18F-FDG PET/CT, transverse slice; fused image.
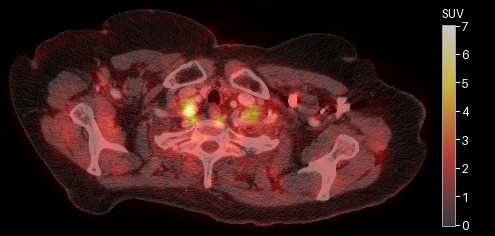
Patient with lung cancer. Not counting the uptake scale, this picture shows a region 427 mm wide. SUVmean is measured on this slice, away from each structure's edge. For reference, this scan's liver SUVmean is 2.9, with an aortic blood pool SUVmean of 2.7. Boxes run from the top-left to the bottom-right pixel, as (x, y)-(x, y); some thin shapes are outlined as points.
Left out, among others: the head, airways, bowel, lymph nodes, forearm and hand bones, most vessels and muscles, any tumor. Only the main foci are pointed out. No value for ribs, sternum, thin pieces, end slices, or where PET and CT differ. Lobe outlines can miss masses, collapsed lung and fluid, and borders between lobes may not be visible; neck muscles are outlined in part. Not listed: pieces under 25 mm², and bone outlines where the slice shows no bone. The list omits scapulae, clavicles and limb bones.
Lower neck and top of the chest.
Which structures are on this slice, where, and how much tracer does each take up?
The left deep back muscles are at (214, 160)-(241, 187), SUVmean 1.2. The right deep back muscles are at (171, 155)-(201, 180), SUVmean 1.7. Vertebrae (parts of two levels), (197, 120)-(222, 126) and outline (197, 131) (208, 135) (224, 132) (227, 142) (242, 152) (238, 156) (222, 156) (213, 163) (210, 187) (207, 188) (203, 183) (205, 169) (200, 158) (189, 151) (174, 148) (189, 141), SUVmean 2.5. Right rib: (154, 131)-(187, 147). The left rib is at (232, 132)-(278, 150).
Focal uptake in the lower neck, right of the midline, at (183, 100)-(196, 124): peak SUV 6.4 in this picture. There is a focus of increased uptake in the lower neck, left of the midline (peak SUV 4.5 in this picture), at (243, 107)-(257, 121).